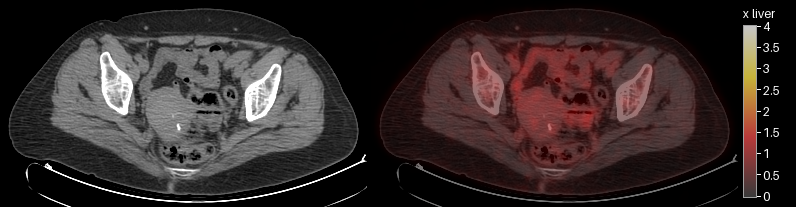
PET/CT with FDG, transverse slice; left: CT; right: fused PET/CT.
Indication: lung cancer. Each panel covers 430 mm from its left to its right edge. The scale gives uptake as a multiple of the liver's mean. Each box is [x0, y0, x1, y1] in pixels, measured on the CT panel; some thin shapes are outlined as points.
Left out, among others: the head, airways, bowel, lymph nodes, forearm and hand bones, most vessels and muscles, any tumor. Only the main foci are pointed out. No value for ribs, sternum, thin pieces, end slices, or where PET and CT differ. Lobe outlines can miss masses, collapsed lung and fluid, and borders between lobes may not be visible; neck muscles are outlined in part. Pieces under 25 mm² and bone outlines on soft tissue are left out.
The slice passes through the pelvis.
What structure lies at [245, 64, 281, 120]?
Left ilium, mean uptake 0.6 times the liver's.
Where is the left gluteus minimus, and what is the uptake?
Outline 291,63 296,66 293,92 277,114 266,118 282,89 285,68; mean uptake 0.3 times the liver's.
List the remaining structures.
Right gluteus medius: [56, 50, 88, 112]; mean uptake 0.3 times the liver's
Left external iliac vein: [233, 66, 242, 77]
Left external iliac artery: [241, 62, 247, 67]
Right gluteus maximus: outline 58,99 76,114 100,122 127,137 156,164 158,173 147,172 102,146 57,125 53,119 53,110; mean uptake 0.3 times the liver's
Right external iliac vein: [139, 61, 148, 72]
Coccyx or lowest sacrum: [167, 168, 197, 175]
Right ilium: [100, 52, 132, 114]; mean uptake 0.7 times the liver's
Left gluteus maximus: outline 316,122 319,123 319,132 305,145 266,152 228,170 212,169 224,155 257,136; mean uptake 0.2 times the liver's
Left gluteus medius: [267, 65, 320, 127]; mean uptake 0.3 times the liver's
Left iliopsoas: [240, 49, 282, 86]; mean uptake 0.3 times the liver's
Right external iliac artery: [134, 54, 141, 61]
Right iliopsoas: [104, 39, 137, 78]; mean uptake 0.4 times the liver's
Right gluteus minimus: [80, 48, 105, 105]; mean uptake 0.4 times the liver's